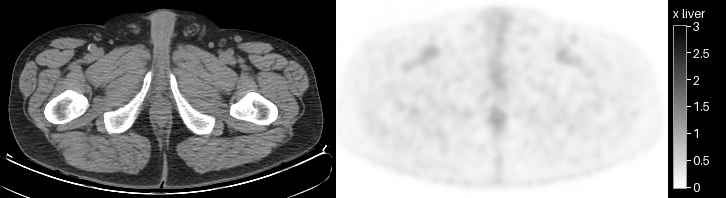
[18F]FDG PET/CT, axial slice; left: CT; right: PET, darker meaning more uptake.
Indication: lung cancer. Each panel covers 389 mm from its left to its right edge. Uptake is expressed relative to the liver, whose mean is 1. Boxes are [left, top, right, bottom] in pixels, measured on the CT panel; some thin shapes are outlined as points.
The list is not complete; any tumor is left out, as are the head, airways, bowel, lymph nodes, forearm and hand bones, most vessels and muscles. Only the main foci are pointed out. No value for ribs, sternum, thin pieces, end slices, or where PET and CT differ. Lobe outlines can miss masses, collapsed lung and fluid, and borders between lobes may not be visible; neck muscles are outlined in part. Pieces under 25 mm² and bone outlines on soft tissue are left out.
Pelvic level.
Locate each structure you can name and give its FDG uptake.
Left gluteus maximus [179, 131, 284, 170]: mean uptake 0.2 times the liver's. Right gluteus maximus, [51, 133, 148, 171], mean uptake 0.3 times the liver's. Left iliopsoas: [240, 73, 254, 91]. The right iliopsoas is at [65, 65, 83, 88], mean uptake 0.3 times the liver's. The left inferior pubic (ischiopubic) ramus and ischium are at outline 170,74 186,102 197,112 214,119 209,133 195,133 185,124 171,89, mean uptake 0.3 times the liver's. Right inferior pubic (ischiopubic) ramus and ischium, outline 148,72 151,73 150,82 131,124 122,132 110,133 105,125 104,114 127,105 141,90, mean uptake 0.3 times the liver's. Left femur [231, 92, 277, 124]: mean uptake 0.3 times the liver's. Right femur [44, 90, 87, 124]: mean uptake 0.3 times the liver's.